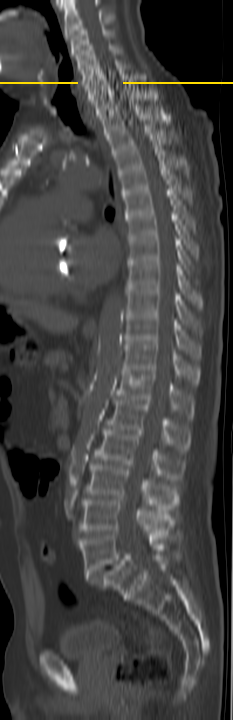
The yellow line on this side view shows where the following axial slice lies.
The line runs through the body of C6.
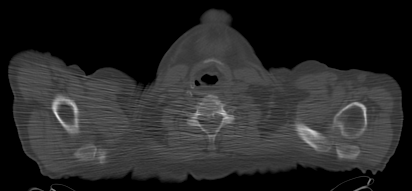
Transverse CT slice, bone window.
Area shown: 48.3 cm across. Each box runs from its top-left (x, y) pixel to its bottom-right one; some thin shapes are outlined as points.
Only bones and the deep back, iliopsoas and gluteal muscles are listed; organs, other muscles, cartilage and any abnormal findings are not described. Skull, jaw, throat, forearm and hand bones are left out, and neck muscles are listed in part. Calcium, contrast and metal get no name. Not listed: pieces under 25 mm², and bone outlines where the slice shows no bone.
[{"structure": "part of C5", "location": "(206, 95) to (214, 98)"}, {"structure": "C6 vertebra", "location": "(187, 97) to (235, 132) and (208, 134) to (214, 141)"}, {"structure": "part of C7", "location": "(201, 126) to (207, 132)"}, {"structure": "left clavicle", "location": "(294, 122) to (332, 150)"}, {"structure": "right clavicle", "location": "(98, 151) to (104, 160)"}, {"structure": "left humerus", "location": "(333, 101) to (366, 140)"}, {"structure": "right humerus", "location": "(52, 95) to (79, 134)"}, {"structure": "left scapula", "location": "(331, 135) to (358, 158)"}, {"structure": "right scapula", "location": "(75, 145) to (96, 159)"}, {"structure": "left deep back muscles (part)", "location": "(220, 128) to (240, 149)"}, {"structure": "right deep back muscles (part)", "location": "(179, 130) to (202, 151)"}]